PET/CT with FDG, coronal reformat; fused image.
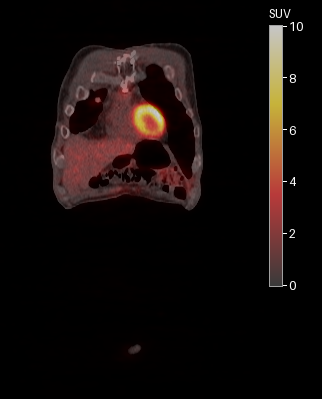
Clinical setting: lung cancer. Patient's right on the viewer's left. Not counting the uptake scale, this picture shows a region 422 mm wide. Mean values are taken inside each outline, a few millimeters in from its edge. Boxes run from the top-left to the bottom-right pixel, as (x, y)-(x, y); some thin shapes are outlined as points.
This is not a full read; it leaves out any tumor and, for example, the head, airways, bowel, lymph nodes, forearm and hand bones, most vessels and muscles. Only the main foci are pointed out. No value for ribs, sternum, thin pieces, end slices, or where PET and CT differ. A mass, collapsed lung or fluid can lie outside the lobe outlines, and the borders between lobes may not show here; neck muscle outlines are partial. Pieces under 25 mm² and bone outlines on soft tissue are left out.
The plane lies in the front part of the trunk.
| Structure | Location | Uptake |
|---|---|---|
| liver | (62, 135)-(135, 192) | mean SUV 1.8 |
| lower lobe of the left lung | (171, 139)-(179, 147) | - |
| middle lobe of the right lung | (69, 90)-(106, 132) | mean SUV 0.4 |
| upper lobe of the left lung | outline (149, 66) (156, 66) (161, 69) (165, 80) (170, 82) (172, 86) (173, 95) (181, 103) (186, 117) (190, 120) (193, 137) (193, 156) (189, 167) (189, 175) (183, 171) (169, 147) (169, 133) (165, 116) (154, 104) (151, 104) (141, 95) (138, 82) (142, 82) (147, 78) (146, 69) | mean SUV 0.3 |
| stomach with its contents | (112, 140)-(170, 169) | mean SUV 0.4 |
| heart muscle | (137, 103)-(165, 136) | peak above the display maximum of SUV 10 |
| left ventricle | (143, 109)-(161, 134) | mean SUV 4.6 |
| right ventricle | (109, 92)-(145, 138) | mean SUV 1.7 |
| sternum | (117, 52)-(134, 91) | - |
| right ribs | (76, 86)-(87, 96) and (65, 107)-(72, 115) and (61, 127)-(67, 138) and (54, 154)-(57, 164) | - |
| left ribs | (168, 69)-(172, 78) and (175, 90)-(180, 98) and (187, 111)-(191, 115) and (194, 127)-(198, 136) | - |